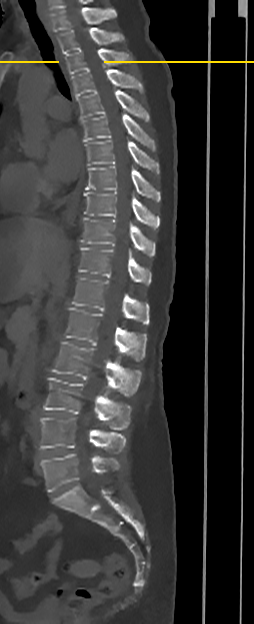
The yellow line on this side view shows where the following axial slice lies.
The line crosses the T3 vertebral body.
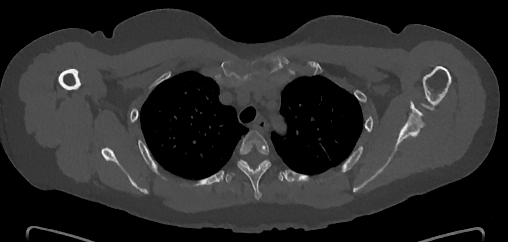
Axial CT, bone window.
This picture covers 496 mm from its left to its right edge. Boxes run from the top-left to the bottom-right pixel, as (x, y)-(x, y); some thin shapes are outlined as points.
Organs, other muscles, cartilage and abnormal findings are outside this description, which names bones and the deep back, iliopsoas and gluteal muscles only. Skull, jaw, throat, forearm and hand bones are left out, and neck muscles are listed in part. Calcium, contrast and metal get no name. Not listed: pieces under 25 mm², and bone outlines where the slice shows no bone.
[{"structure": "T3 vertebra", "location": "(240, 131)-(268, 155) and outline (238, 162) (247, 163) (252, 170) (256, 170) (260, 163) (270, 162) (270, 166) (257, 182) (259, 198) (255, 198) (251, 179) (237, 166)"}, {"structure": "part of T4", "location": "(224, 173)-(236, 182) and (274, 173)-(282, 181)"}, {"structure": "left 1st rib", "location": "(308, 62)-(320, 73)"}, {"structure": "left 2nd rib", "location": "(354, 90)-(365, 101)"}, {"structure": "left 3rd rib", "location": "(365, 116)-(373, 130)"}, {"structure": "left 4th rib", "location": "(281, 170)-(309, 180) and (343, 145)-(364, 172)"}, {"structure": "right 2nd rib", "location": "(151, 71)-(171, 87)"}, {"structure": "right 3rd rib", "location": "(131, 108)-(137, 121)"}, {"structure": "right 4th rib", "location": "(137, 139)-(159, 175) and (194, 171)-(225, 184)"}, {"structure": "sternum", "location": "(223, 58)-(282, 79)"}, {"structure": "left humerus", "location": "(424, 65)-(450, 104)"}, {"structure": "right humerus", "location": "(58, 67)-(80, 89)"}, {"structure": "left scapula", "location": "outline (413, 105) (421, 113) (417, 137) (401, 143) (380, 174) (355, 192) (356, 187) (374, 176) (387, 163) (402, 127) (412, 121) (416, 114)"}, {"structure": "right scapula", "location": "outline (106, 147) (112, 150) (120, 166) (128, 173) (131, 180) (138, 187) (145, 188) (146, 193) (133, 187) (123, 171) (103, 157) (101, 150)"}, {"structure": "left deep back muscles", "location": "(261, 176)-(293, 198)"}, {"structure": "right deep back muscles", "location": "(218, 174)-(251, 199)"}]